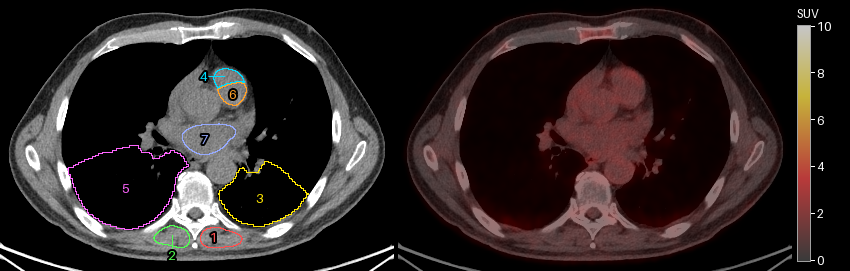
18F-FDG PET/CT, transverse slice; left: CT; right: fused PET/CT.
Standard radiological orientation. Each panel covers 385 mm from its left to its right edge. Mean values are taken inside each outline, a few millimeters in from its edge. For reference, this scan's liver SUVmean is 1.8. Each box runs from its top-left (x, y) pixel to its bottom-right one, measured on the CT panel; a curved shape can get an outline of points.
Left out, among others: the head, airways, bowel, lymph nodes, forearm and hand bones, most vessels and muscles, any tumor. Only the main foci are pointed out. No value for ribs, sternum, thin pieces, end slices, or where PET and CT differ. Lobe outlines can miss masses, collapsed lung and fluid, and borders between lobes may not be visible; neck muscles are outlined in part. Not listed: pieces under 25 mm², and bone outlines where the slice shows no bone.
Thoracic level.
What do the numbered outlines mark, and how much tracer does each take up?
1: left deep back muscles, SUVmean 0.9
2: right deep back muscles, SUVmean 0.9
3: left lower lobe, SUVmean 0.5, well below the liver
4: right ventricular outflow tract at its junction with the pulmonary artery
5: right lower lobe, SUVmean 0.5, well below the liver
6: pulmonary artery, SUVmean 1.4, below the liver
7: left atrium, SUVmean 1.4, below the liver
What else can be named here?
Right middle lobe: (96, 87) to (169, 151); SUVmean 0.3, well below the liver
Left upper lobe: (213, 36) to (331, 192); SUVmean 0.4, well below the liver
Right upper lobe: outline (192, 41) (209, 41) (209, 44) (191, 71) (176, 81) (171, 89) (139, 86) (124, 95) (95, 127) (95, 138) (101, 152) (67, 167) (62, 155) (62, 132) (68, 104) (85, 68) (99, 56) (125, 45) (181, 45); SUVmean 0.3, well below the liver
Right atrium: (170, 81) to (185, 102)
Aorta: (182, 88) to (218, 120) and (207, 156) to (235, 184); SUVmean 1.5, below the liver
Left scapula: (347, 141) to (365, 169)
Right scapula: (26, 146) to (39, 169)
Sternum: (179, 24) to (219, 42)
Vertebrae (parts of two levels): (182, 173) to (208, 183) and (180, 180) to (184, 191) and (199, 207) to (212, 221) and (177, 214) to (189, 221) and (175, 217) to (215, 237)
Right ribs: (92, 42) to (113, 59) and (56, 101) to (66, 131) and (59, 165) to (70, 190) and (145, 199) to (178, 232) and (77, 210) to (106, 236)
Left ribs: (289, 41) to (316, 63) and (332, 114) to (339, 144) and (306, 180) to (324, 208) and (212, 203) to (237, 228) and (262, 224) to (289, 237)